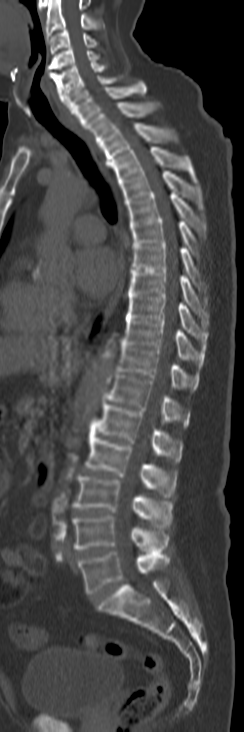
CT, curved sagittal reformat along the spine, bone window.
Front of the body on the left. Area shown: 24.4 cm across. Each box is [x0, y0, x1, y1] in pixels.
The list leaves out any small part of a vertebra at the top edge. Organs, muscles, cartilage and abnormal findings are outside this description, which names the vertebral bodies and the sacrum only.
The C2 vertebra is at [46, 0, 64, 35] (cut by the top edge). C3 at [51, 33, 69, 49]. The C4 vertebra is at [53, 51, 74, 68]. C5 at [56, 69, 78, 89]. C6: [60, 82, 87, 106]. The C7 vertebra is at [74, 101, 98, 120]. The T1 vertebra is at [88, 116, 113, 136]. T2: [101, 133, 126, 157]. T3 at [112, 154, 139, 178]. T4: [121, 176, 149, 200]. T5: [128, 199, 156, 222]. The T6 vertebra is at [132, 222, 162, 242]. T7: [134, 246, 164, 269]. T8: [132, 273, 166, 293]. T9: [129, 297, 164, 320]. T10: [126, 321, 162, 346]. The T11 vertebra is at [121, 348, 158, 374]. T12: [111, 378, 150, 405]. L1 at [93, 405, 141, 438]. The L2 vertebra is at [87, 438, 130, 472]. The L3 vertebra is at [76, 477, 119, 508]. L4 at [75, 516, 114, 548]. L5 at [81, 553, 120, 591]. The sacrum and coccyx are at [98, 579, 206, 713].